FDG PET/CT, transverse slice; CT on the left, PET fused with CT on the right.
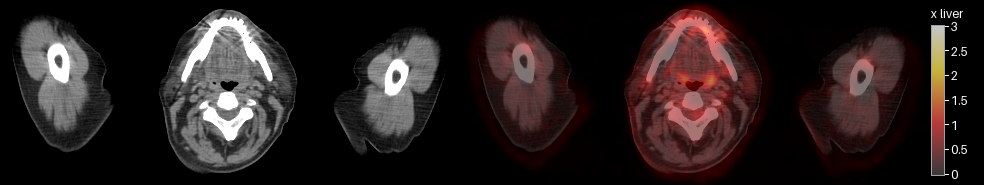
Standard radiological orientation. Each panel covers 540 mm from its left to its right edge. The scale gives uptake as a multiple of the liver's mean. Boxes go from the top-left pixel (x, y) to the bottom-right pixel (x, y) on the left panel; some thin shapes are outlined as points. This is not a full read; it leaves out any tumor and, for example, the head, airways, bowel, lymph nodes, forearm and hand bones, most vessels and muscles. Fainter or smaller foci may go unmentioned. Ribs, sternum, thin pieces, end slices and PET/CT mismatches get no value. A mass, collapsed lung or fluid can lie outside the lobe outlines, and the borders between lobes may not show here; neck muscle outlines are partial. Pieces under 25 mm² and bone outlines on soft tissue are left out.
Level of the upper cervical spine.
Left humerus, (385, 60) to (407, 94), mean uptake 0.2 times the liver's. The right humerus is at (48, 44) to (68, 81), mean uptake 0.2 times the liver's. Cervical vertebra, (218, 92) to (236, 108) and (248, 100) to (254, 104) and (200, 102) to (207, 107) and (205, 110) to (251, 139), mean uptake 0.5 times the liver's.